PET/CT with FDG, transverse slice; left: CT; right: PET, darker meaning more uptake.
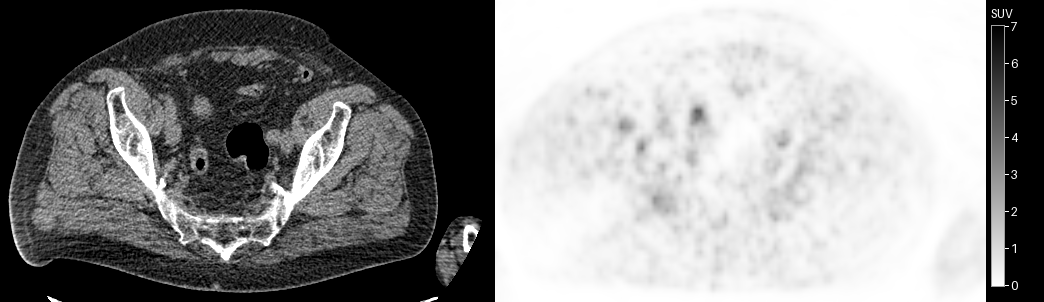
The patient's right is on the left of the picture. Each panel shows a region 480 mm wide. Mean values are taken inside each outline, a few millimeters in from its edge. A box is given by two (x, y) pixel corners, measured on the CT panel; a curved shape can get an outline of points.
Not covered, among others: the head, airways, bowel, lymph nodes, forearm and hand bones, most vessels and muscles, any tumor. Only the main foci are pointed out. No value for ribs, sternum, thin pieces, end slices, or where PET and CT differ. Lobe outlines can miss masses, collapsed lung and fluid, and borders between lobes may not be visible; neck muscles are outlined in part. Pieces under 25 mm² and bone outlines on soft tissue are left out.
Pelvic level.
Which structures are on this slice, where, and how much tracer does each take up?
| Structure | Location | Uptake |
|---|---|---|
| urinary bladder | (195, 97)-(209, 113) | - |
| left iliac artery | (281, 129)-(292, 149) | - |
| right iliac artery | (164, 94)-(175, 122) | - |
| left iliac vein | (273, 132)-(290, 151) | - |
| right iliac vein | (165, 117)-(180, 145) | SUVmean 1.2 |
| left deep back muscles | (244, 249)-(254, 256) | - |
| right deep back muscles | (196, 246)-(212, 256) | - |
| left gluteus maximus | (271, 217)-(403, 259) | SUVmean 0.4 |
| right gluteus maximus | (36, 188)-(177, 254) | SUVmean 0.3 |
| left gluteus medius | (310, 125)-(403, 216) | SUVmean 0.4 |
| right gluteus medius | (50, 105)-(132, 196) | SUVmean 0.7 |
| left gluteus minimus | outline (362, 112) (374, 120) (363, 156) (340, 179) (327, 182) (325, 175) (344, 156) (353, 120) | SUVmean 0.6 |
| right gluteus minimus | outline (91, 92) (100, 94) (107, 136) (129, 171) (116, 167) (94, 139) (85, 113) (85, 101) | SUVmean 0.7 |
| left iliopsoas | (291, 86)-(367, 140) | SUVmean 0.8 |
| right iliopsoas | (107, 72)-(161, 131) | SUVmean 0.4 |
| left ilium | outline (335, 102) (342, 102) (351, 111) (341, 153) (330, 170) (293, 206) (283, 224) (279, 213) (283, 191) (291, 192) (303, 145) (328, 121) | SUVmean 1.1 |
| right ilium | outline (117, 87) (124, 91) (127, 109) (149, 134) (155, 182) (158, 185) (162, 180) (162, 193) (172, 205) (172, 213) (167, 218) (160, 213) (153, 191) (114, 146) (107, 94) | SUVmean 1.1 |
| sacrum | (173, 200)-(278, 259) | SUVmean 0.7 |